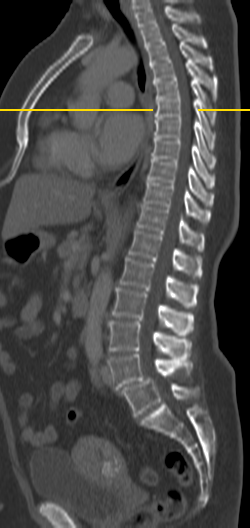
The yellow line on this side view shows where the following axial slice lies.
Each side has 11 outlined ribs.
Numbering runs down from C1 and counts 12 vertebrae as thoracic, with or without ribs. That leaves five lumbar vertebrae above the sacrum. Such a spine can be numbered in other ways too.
The line runs through the body of T6.
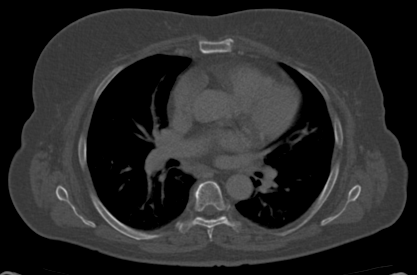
Transverse CT slice, bone window.
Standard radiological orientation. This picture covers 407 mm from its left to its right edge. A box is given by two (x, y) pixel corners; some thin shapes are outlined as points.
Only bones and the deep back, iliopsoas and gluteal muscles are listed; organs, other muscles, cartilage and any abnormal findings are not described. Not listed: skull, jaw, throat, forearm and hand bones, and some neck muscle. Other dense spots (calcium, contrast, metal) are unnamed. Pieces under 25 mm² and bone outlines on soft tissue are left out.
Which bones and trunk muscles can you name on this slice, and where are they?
The part of T5 is at (208, 229)-(213, 237). The T6 vertebra is at (195, 181)-(224, 211) and (179, 216)-(241, 232). Left rib 4: (299, 70)-(327, 98). The left rib 5 is at (335, 119)-(341, 147). The left rib 6 is at outline (336, 165) (338, 165) (337, 177) (317, 211) (294, 231) (284, 235) (276, 234) (297, 227) (310, 215) (318, 203) (331, 170). Right rib 4: (94, 67)-(121, 100). Right rib 5: (79, 138)-(86, 169). Right rib 6: outline (91, 195) (113, 218) (131, 230) (145, 235) (162, 234) (152, 238) (134, 238) (117, 231) (97, 211) and (176, 222)-(182, 228). Sternum: (198, 40)-(227, 53). The left scapula is at (321, 185)-(360, 224). Right scapula: (56, 186)-(94, 226). Left paraspinal muscles: (214, 227)-(247, 244). Right paraspinal muscles at (173, 227)-(206, 246).